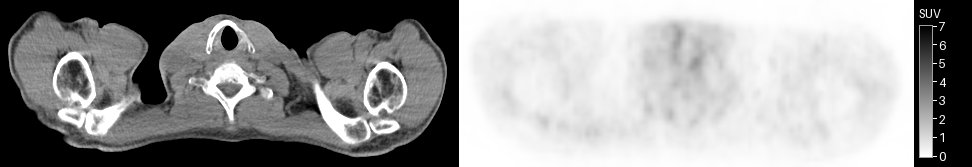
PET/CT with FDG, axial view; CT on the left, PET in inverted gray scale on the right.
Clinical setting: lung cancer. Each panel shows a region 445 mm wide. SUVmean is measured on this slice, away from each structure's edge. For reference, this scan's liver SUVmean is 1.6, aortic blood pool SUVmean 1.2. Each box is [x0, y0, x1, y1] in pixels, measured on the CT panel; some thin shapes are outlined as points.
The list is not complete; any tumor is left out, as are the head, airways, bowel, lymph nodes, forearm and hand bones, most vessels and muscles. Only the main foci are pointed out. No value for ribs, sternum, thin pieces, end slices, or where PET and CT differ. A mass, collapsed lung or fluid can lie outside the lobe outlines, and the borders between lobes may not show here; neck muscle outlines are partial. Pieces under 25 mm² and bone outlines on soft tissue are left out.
Lower neck.
| Structure | Location | Uptake |
|---|---|---|
| left deep back muscles (part) | [238, 100, 261, 124] | SUVmean about 1.0 |
| right deep back muscles (part) | [192, 97, 221, 122] | SUVmean about 1.2 |
| left clavicle | outline 315,84 340,115 365,120 369,129 366,138 348,142 329,127 318,105 | SUVmean about 0.7 |
| right clavicle | [85, 98, 131, 133] | SUVmean about 0.8 |
| left humerus | [363, 61, 407, 115] | SUVmean about 0.5 |
| right humerus | [52, 51, 95, 108] | SUVmean about 0.4 |
| left scapula | [369, 114, 398, 133] | SUVmean about 0.3 |
| right scapula | [58, 105, 86, 126] | SUVmean about 0.7 |
| vertebrae (parts of two levels) | outline 225,65 235,65 246,72 248,84 255,88 235,103 231,119 215,96 205,93 200,85 189,82 192,77 209,80 216,69 and [250, 74, 264, 82] and [261, 88, 272, 98] | SUVmean about 1.6 |
A focus of increased uptake lies in the lower neck, near the midline, next to the spine, at [233, 58, 240, 65]; peak SUV 2.9 in this picture. Focal uptake in the lower neck, near the midline, in front of the spine, at [216, 31, 221, 45]: peak SUV 2.8 in this picture. At the edge of a vertebra, degenerative change or muscle can take up FDG; infection, inflammation or a tumor can look the same.